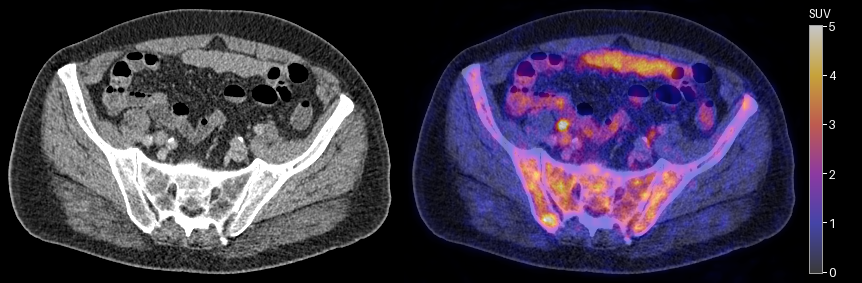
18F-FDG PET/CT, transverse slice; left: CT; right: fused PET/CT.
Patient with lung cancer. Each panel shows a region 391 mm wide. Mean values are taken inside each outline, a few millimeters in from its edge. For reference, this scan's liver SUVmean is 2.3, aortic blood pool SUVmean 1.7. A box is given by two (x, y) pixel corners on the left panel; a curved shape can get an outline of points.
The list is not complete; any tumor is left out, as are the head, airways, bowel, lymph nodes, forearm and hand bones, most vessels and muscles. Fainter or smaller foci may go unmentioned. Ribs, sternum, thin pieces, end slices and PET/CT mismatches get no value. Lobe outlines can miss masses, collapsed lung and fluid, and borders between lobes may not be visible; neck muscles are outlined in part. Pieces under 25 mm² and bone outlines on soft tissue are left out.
The slice passes through the pelvis.
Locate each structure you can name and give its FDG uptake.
| Structure | Location | Uptake |
|---|---|---|
| right iliac artery | (143, 135)-(151, 144) | - |
| left iliac vein | (231, 145)-(247, 160) | mean SUV 1.4, below the liver |
| right iliac vein | (155, 132)-(165, 144) | - |
| left paraspinal muscles | (194, 232)-(214, 248) | mean SUV 0.6 |
| right paraspinal muscles | (155, 222)-(182, 243) | mean SUV 0.9 |
| left gluteus maximus | (234, 201)-(345, 254) | mean SUV 0.6 |
| right gluteus maximus | (51, 179)-(134, 244) | mean SUV 0.6 |
| left gluteus medius | outline (356, 128) (364, 136) (364, 149) (358, 172) (347, 188) (296, 208) (270, 215) (263, 212) (266, 205) (287, 195) (300, 182) (330, 164) (339, 154) (343, 141) | mean SUV 0.7 |
| right gluteus medius | outline (48, 98) (56, 99) (74, 143) (113, 178) (116, 194) (106, 197) (94, 191) (81, 180) (60, 171) (49, 160) (42, 141) (43, 105) | mean SUV 0.7 |
| left gluteus minimus | outline (348, 116) (353, 119) (353, 127) (331, 160) (319, 171) (294, 180) (296, 173) (322, 154) (337, 127) | mean SUV 0.8 |
| right gluteus minimus | outline (60, 87) (64, 88) (77, 124) (99, 150) (102, 160) (95, 158) (69, 132) | mean SUV 1.0 |
| left iliopsoas muscle | outline (329, 107) (333, 108) (330, 120) (313, 143) (295, 158) (284, 163) (269, 163) (252, 151) (252, 135) (259, 125) (270, 122) (285, 141) (301, 138) (311, 131) | mean SUV 0.9 |
| right iliopsoas muscle | (86, 99)-(148, 147) | mean SUV 1.0 |
| left pelvic bone | outline (341, 95) (352, 101) (354, 110) (343, 118) (323, 153) (279, 186) (242, 232) (230, 234) (230, 227) (243, 206) (250, 184) (258, 174) (259, 161) (278, 166) (300, 157) (335, 113) | mean SUV 2.3 |
| right pelvic bone | outline (71, 63) (74, 64) (86, 114) (97, 134) (117, 149) (133, 149) (136, 154) (136, 182) (142, 189) (152, 220) (148, 232) (130, 219) (123, 193) (106, 155) (87, 136) (75, 117) (71, 98) (58, 74) (58, 69) | mean SUV 2.6 |
| sacrum | (137, 154)-(258, 235) | mean SUV 2.7 |
Further areas of uptake in the abdomen or pelvis: (154, 121)-(163, 130); peak above the display maximum of SUV 5.